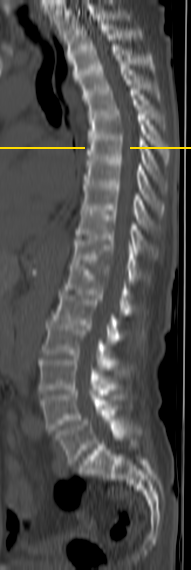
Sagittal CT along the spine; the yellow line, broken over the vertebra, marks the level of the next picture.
The line runs through the body of T7.
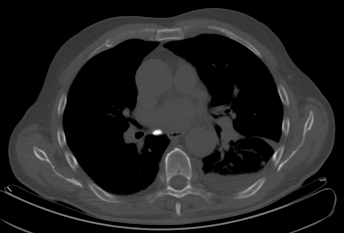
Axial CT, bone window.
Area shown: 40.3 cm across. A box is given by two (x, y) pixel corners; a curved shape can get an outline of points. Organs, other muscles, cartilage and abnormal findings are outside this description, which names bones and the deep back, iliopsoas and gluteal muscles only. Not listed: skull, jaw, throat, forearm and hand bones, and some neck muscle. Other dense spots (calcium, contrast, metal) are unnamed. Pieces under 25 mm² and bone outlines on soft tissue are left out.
The part of T6 is at (175, 203)-(179, 214). T7 vertebra: outline (175, 148) (181, 150) (189, 160) (189, 184) (209, 193) (207, 200) (193, 193) (180, 197) (164, 194) (152, 202) (148, 200) (152, 193) (167, 186) (181, 190) (188, 184) (187, 178) (181, 174) (175, 174) (166, 181) (165, 158). Left 3rd rib: (228, 33)-(260, 56). Left 4th rib: (278, 86)-(288, 105). The left 5th rib is at (282, 120)-(289, 135). Left 6th rib at (272, 147)-(283, 165). The left 7th rib is at outline (261, 179) (264, 179) (262, 184) (251, 195) (241, 198) (235, 198) (232, 195) (248, 188). Right 3rd rib at (88, 41)-(111, 58). Right 4th rib: (58, 96)-(65, 115). Right 5th rib at (58, 131)-(65, 147). Right 6th rib: (66, 154)-(77, 171). Right 7th rib at outline (91, 184) (110, 195) (131, 198) (131, 200) (106, 201) (97, 196) (90, 188) and (152, 175)-(163, 190). Sternum at (156, 28)-(182, 40). Left scapula at outline (311, 112) (313, 122) (306, 132) (302, 143) (293, 155) (277, 170) (280, 163) (301, 143) (304, 125). Right scapula: outline (34, 147) (46, 154) (54, 169) (59, 174) (66, 178) (75, 179) (82, 187) (58, 175) (48, 162) (39, 159) (35, 155). Left deep back muscles: (183, 196)-(209, 210). The right deep back muscles are at (142, 196)-(173, 211).